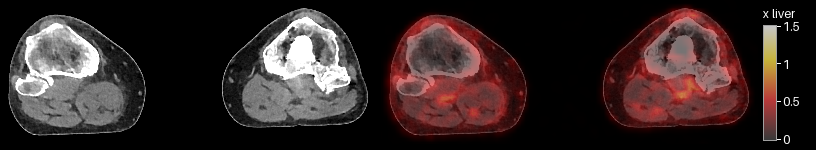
PET/CT with FDG, transverse slice; left: CT; right: fused PET/CT.
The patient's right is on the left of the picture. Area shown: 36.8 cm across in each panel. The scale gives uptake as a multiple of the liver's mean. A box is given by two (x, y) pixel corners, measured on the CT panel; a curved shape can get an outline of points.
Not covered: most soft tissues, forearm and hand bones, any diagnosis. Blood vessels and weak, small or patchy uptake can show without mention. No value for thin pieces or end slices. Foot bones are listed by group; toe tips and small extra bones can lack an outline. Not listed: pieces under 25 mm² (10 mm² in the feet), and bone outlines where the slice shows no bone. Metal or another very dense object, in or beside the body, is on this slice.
Knee region.
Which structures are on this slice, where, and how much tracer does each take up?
Anatomy and uptake:
- Left fibula: (322, 66)-(347, 87); mean uptake 0.2 times the liver's
- Right fibula: (15, 73)-(51, 95); mean uptake 0.2 times the liver's
- Left tibia: (264, 16)-(340, 85); mean uptake 0.1 times the liver's
- Right tibia: (26, 22)-(98, 81); mean uptake 0.1 times the liver's